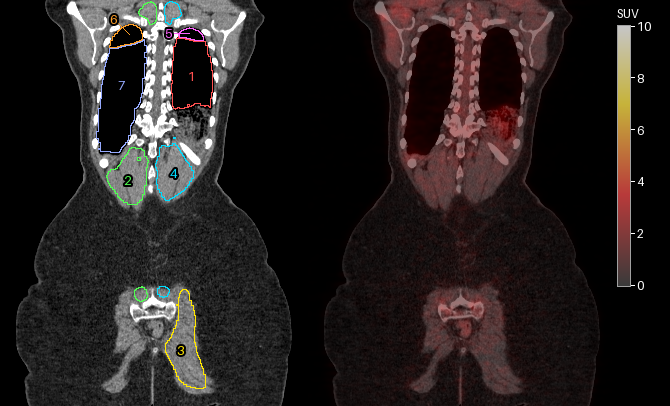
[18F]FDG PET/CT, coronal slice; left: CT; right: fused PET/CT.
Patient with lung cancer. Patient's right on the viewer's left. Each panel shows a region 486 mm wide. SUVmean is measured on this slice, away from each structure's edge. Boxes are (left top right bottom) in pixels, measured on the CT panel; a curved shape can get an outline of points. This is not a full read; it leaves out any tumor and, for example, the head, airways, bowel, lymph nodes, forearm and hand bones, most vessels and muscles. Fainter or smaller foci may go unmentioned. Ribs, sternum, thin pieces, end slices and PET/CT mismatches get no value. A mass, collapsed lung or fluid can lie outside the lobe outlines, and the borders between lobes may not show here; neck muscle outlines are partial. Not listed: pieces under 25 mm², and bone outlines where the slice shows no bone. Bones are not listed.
The plane lies in the back part of the trunk.
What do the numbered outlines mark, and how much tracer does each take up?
1: left lower lobe, SUVmean 0.5
2: right deep back muscles, SUVmean 1.1
3: left gluteus maximus, SUVmean 0.8
4: left deep back muscles, SUVmean 0.9
5: left upper lobe
6: right upper lobe, SUVmean 0.5
7: right lower lobe, SUVmean 0.5
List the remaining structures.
Right gluteus maximus: (117 293 142 354); SUVmean 0.8